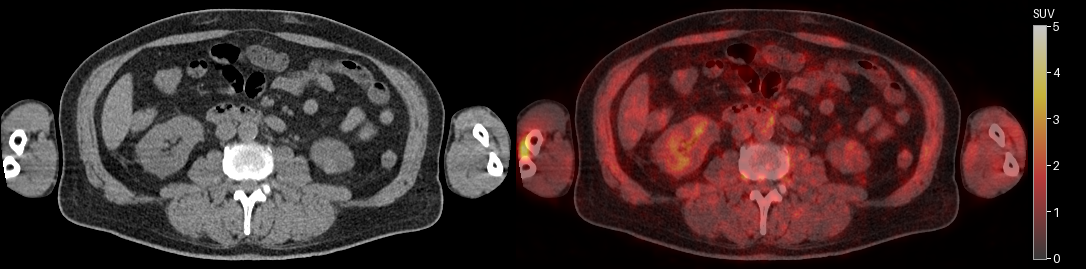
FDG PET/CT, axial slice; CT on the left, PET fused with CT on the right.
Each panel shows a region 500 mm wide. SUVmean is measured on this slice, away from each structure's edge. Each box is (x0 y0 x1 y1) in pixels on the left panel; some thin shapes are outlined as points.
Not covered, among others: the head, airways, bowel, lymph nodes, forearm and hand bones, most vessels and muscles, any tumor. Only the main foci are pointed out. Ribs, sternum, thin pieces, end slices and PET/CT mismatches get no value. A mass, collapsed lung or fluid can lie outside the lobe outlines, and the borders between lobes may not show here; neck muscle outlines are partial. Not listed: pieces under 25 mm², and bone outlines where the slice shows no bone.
Abdomen.
Outlined structures:
- Left kidney: (311 138 353 172); SUVmean about 1.3
- Right kidney: (137 115 202 175); SUVmean about 1.7
- Liver: (101 73 131 148); SUVmean about 1.2
- Aorta: (238 121 256 140); SUVmean about 1.7
- Inferior vena cava: (215 121 236 139); SUVmean about 1.2
- Left deep back muscles: (254 193 330 242); SUVmean about 1.0
- Right deep back muscles: (172 195 242 242); SUVmean about 0.9
- Left psoas: (277 147 308 183); SUVmean about 1.2
- Right psoas: (189 150 222 185); SUVmean about 1.0
- Vertebrae (parts of two levels): (223 146 271 179) and (263 184 270 192) and outline 257,190 265,196 265,200 254,201 246,234 244,207 239,199 234,199 234,195 235,192 242,192 248,198